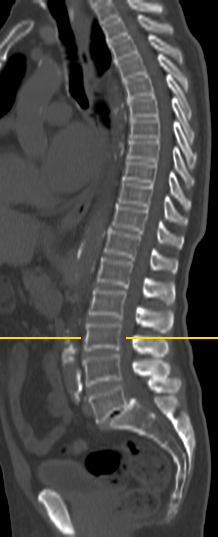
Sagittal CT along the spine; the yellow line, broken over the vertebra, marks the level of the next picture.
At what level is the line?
The line crosses the L3 vertebral body.
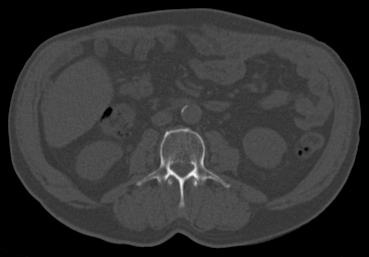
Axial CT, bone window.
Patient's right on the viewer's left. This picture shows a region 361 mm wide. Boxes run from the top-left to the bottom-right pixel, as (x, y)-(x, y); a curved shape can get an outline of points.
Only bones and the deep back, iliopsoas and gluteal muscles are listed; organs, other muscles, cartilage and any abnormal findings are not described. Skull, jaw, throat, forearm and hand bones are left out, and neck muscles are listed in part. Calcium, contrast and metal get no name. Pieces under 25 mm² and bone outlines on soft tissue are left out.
Labeled structures:
L3 vertebra: outline (178, 128) (188, 128) (201, 136) (204, 142) (202, 164) (228, 185) (213, 178) (206, 178) (202, 183) (189, 176) (182, 185) (184, 206) (181, 207) (178, 206) (182, 198) (180, 184) (173, 175) (161, 183) (156, 178) (149, 178) (137, 184) (160, 167) (163, 136) (166, 131)
Left deep back muscles: (188, 185)-(247, 227)
Right deep back muscles: (115, 184)-(177, 226)
Left psoas: (208, 133)-(237, 172)
Right psoas: (129, 131)-(156, 172)